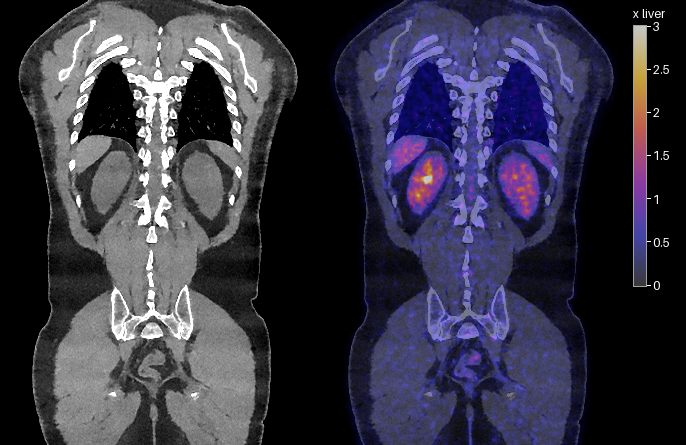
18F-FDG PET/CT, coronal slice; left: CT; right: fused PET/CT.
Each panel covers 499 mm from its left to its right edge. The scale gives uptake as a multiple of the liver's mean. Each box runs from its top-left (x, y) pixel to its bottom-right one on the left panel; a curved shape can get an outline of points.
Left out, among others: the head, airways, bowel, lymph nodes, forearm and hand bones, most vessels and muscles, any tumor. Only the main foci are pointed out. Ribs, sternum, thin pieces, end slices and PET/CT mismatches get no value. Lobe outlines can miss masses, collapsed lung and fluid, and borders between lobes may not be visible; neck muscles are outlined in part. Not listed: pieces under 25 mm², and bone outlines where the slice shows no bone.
The plane lies in the back part of the trunk.
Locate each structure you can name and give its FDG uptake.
[{"structure": "left kidney", "location": "(182, 150) to (223, 216)", "uptake": "mean uptake 1.2 times the liver's"}, {"structure": "right kidney", "location": "(91, 150) to (130, 213)", "uptake": "mean uptake 1.5 times the liver's"}, {"structure": "liver", "location": "(76, 135) to (111, 171)", "uptake": "here 1.1 times the whole liver's mean"}, {"structure": "left lower lobe", "location": "(177, 60) to (232, 149)", "uptake": "mean uptake 0.6 times the liver's"}, {"structure": "right lower lobe", "location": "(79, 66) to (135, 148)", "uptake": "mean uptake 0.5 times the liver's"}, {"structure": "right upper lobe", "location": "(96, 61) to (118, 78)"}, {"structure": "spleen", "location": "(208, 141) to (234, 166)", "uptake": "mean uptake 0.9 times the liver's"}, {"structure": "left deep back muscles", "location": "(155, 220) to (196, 313) and (160, 31) to (182, 76)", "uptake": "mean uptake 0.3 times the liver's"}, {"structure": "right deep back muscles", "location": "(106, 225) to (147, 314) and (133, 29) to (154, 78)", "uptake": "mean uptake 0.3 times the liver's"}, {"structure": "left gluteus maximus", "location": "(169, 297) to (250, 444)", "uptake": "mean uptake 0.2 times the liver's"}, {"structure": "right gluteus maximus", "location": "(58, 295) to (135, 444)", "uptake": "mean uptake 0.2 times the liver's"}, {"structure": "left ilium", "location": "(175, 285) to (192, 338)", "uptake": "mean uptake 0.5 times the liver's"}, {"structure": "left ischium", "location": "(192, 392) to (196, 396)"}, {"structure": "right ilium", "location": "(112, 286) to (128, 338)", "uptake": "mean uptake 0.4 times the liver's"}, {"structure": "right ischium", "location": "(110, 391) to (114, 396)"}, {"structure": "sacrum", "location": "outline (147, 301) (153, 302) (153, 309) (161, 315) (169, 315) (172, 312) (174, 319) (179, 322) (179, 336) (175, 336) (170, 327) (160, 318) (157, 318) (154, 314) (149, 314) (132, 327) (132, 336) (130, 338) (122, 338) (124, 333) (123, 322) (130, 319) (132, 315) (141, 316) (145, 314) (149, 310) and (140, 322) to (162, 336)", "uptake": "mean uptake 0.5 times the liver's"}, {"structure": "left scapula", "location": "outline (222, 22) (224, 22) (228, 34) (242, 50) (246, 70) (256, 81) (256, 89) (254, 90) (250, 89) (250, 86) (245, 83) (243, 61) (236, 46) (227, 39) (222, 29)"}, {"structure": "right scapula", "location": "outline (91, 19) (93, 19) (92, 29) (80, 37) (76, 45) (74, 63) (65, 78) (61, 80) (58, 78) (58, 71) (63, 67) (68, 67) (72, 63) (77, 39) (90, 28)"}, {"structure": "vertebrae (parts of 15 levels)", "location": "(159, 26) to (162, 33) and (157, 41) to (160, 49) and (155, 56) to (159, 65) and (154, 69) to (160, 78) and (135, 75) to (178, 94) and (141, 95) to (155, 106) and (159, 95) to (173, 108) and (145, 107) to (153, 120) and (160, 107) to (167, 121) and (161, 125) to (165, 141) and (145, 126) to (150, 141) and (143, 150) to (150, 164) and (161, 150) to (168, 168) and (143, 172) to (148, 184) and (161, 172) to (167, 186) and (133, 194) to (150, 223) and (154, 195) to (170, 224) and (138, 214) to (142, 224) and (161, 215) to (167, 226) and (146, 225) to (156, 240) and (146, 250) to (151, 268) and (147, 271) to (153, 284) and (147, 289) to (153, 298)", "uptake": "mean uptake 0.5 times the liver's"}, {"structure": "right ribs", "location": "outline (115, 35) (119, 35) (121, 39) (114, 44) (112, 43) (106, 46) (104, 49) (96, 53) (98, 46) (102, 42) and outline (119, 45) (126, 46) (124, 54) (108, 56) (88, 74) (85, 74) (92, 61) (107, 54) and (121, 57) to (134, 66) and (127, 72) to (135, 81) and (80, 77) to (93, 90) and (134, 90) to (141, 99) and (77, 95) to (86, 106) and (136, 107) to (143, 116) and (73, 114) to (81, 124) and (138, 126) to (144, 136) and (70, 131) to (76, 144) and (138, 147) to (144, 158) and (69, 160) to (73, 170) and (140, 175) to (142, 180) and (76, 196) to (79, 206)"}, {"structure": "left ribs", "location": "outline (197, 37) (210, 42) (215, 46) (221, 59) (219, 59) (205, 46) (204, 48) (203, 46) (199, 46) (195, 41) and (188, 47) to (206, 59) and outline (211, 61) (214, 64) (221, 66) (228, 72) (229, 81) (217, 69) (214, 68) (214, 65) (211, 63) and (182, 61) to (192, 70) and (179, 76) to (185, 85) and (225, 87) to (235, 99) and (174, 91) to (180, 100) and (228, 104) to (236, 115) and (169, 109) to (175, 118) and (232, 122) to (240, 133) and (167, 126) to (173, 135) and (233, 139) to (240, 151) and (167, 146) to (172, 158) and (235, 167) to (240, 178) and (229, 195) to (234, 204)"}]
On PET there is increased uptake at (197, 175) to (199, 178) and (204, 197) to (207, 198), in or next to the left kidney (highest among them: peak uptake 2.2 times the liver's mean). Increased uptake in or close to the right kidney lies at (99, 191) to (103, 196) and (104, 162) to (115, 184); highest among them: peak above 3 times the liver's mean, the top of the scale.